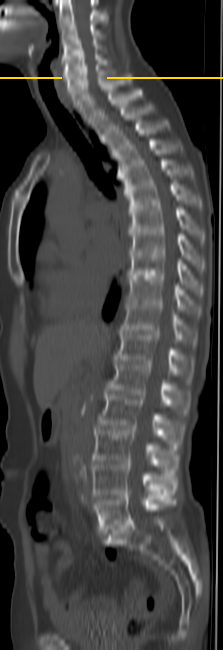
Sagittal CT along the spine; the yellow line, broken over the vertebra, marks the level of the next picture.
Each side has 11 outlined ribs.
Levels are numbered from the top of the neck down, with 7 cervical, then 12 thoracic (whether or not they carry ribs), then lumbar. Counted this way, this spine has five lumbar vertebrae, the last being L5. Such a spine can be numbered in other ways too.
The line crosses the C6 vertebral body.
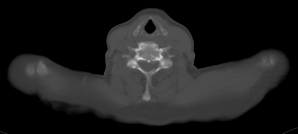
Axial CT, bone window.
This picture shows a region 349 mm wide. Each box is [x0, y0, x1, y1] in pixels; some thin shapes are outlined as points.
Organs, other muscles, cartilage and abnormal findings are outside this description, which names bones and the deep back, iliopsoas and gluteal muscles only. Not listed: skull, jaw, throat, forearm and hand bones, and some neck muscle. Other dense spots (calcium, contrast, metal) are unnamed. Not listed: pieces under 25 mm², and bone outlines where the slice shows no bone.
| Structure | Location |
|---|---|
| C6 vertebra | outline 139,43 153,43 159,48 169,47 161,53 161,61 171,62 171,65 152,74 148,85 146,76 127,63 136,63 148,72 156,69 161,62 135,60 136,53 128,47 136,48 and [123, 55, 129, 58] |
| part of C7 | [143, 86, 149, 100] and [162, 59, 170, 62] |
| right clavicle | [39, 66, 44, 70] |
| left deep back muscles (part) | [154, 81, 170, 96] |
| right deep back muscles (part) | [125, 77, 139, 93] |